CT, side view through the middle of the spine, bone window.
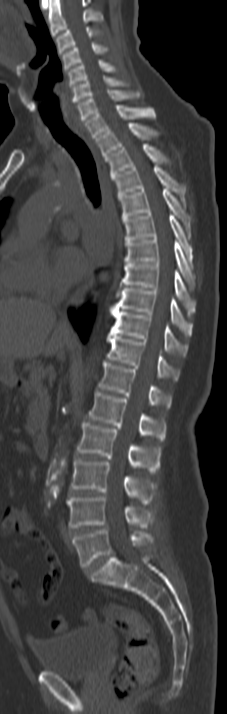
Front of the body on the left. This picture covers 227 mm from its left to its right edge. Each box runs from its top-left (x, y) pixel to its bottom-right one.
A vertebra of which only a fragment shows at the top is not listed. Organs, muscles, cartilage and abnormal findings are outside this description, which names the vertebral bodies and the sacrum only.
The C2 vertebra is at (50, 0) to (67, 35) (only partly shown). C3: (57, 34) to (74, 49). The C4 vertebra is at (64, 51) to (78, 65). C5: (69, 67) to (85, 81). C6 at (73, 84) to (89, 98). C7: (79, 101) to (95, 117). T1: (87, 116) to (106, 134). The T2 vertebra is at (98, 133) to (117, 152). T3: (110, 151) to (130, 171). T4: (116, 171) to (141, 192). The T5 vertebra is at (121, 192) to (148, 215). T6: (125, 216) to (154, 239). T7 at (127, 240) to (158, 263). T8: (128, 267) to (158, 287). T9: (125, 290) to (156, 311). T10 at (121, 315) to (150, 338). T11 at (110, 339) to (144, 365). T12 at (103, 366) to (134, 392). The L1 vertebra is at (91, 393) to (125, 424). L2: (78, 425) to (114, 455). L3: (72, 460) to (109, 490). L4: (69, 498) to (105, 525). L5 at (74, 531) to (110, 565). The sacrum and coccyx are at (90, 555) to (190, 698).